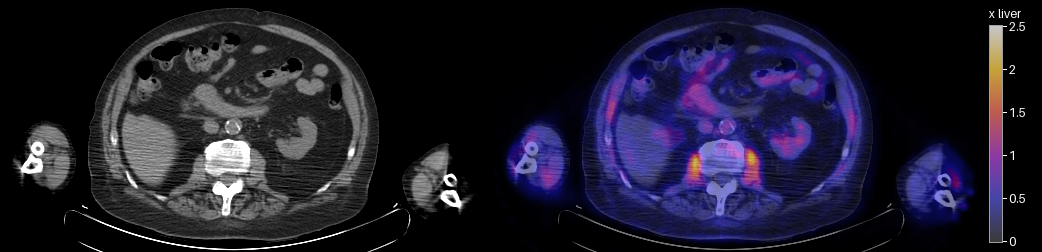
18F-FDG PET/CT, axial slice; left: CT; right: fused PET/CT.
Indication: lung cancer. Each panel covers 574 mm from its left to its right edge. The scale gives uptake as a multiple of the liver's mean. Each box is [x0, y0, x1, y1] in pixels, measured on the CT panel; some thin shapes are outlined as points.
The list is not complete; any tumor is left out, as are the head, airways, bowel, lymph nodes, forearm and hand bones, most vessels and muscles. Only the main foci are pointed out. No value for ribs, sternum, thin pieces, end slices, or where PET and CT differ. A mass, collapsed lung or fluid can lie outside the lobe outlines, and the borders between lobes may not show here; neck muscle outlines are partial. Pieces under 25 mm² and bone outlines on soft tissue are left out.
The slice passes through the abdomen.
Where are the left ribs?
At [349, 149, 353, 156] and [318, 184, 328, 192].
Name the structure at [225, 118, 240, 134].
Aorta.
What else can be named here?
Right deep back muscles: [173, 194, 220, 218]; mean uptake 0.4 times the liver's
Right psoas: [190, 157, 203, 183]
Left psoas: [251, 151, 262, 181]; mean uptake 1.5 times the liver's
Vertebrae (parts of two levels): [206, 140, 249, 170] and [217, 169, 224, 173] and [215, 184, 239, 214]
Inferior vena cava: [203, 119, 219, 132]
Liver: [122, 113, 176, 185]; here 0.5 times the whole liver's mean
Right ribs: [111, 138, 115, 144] and [126, 172, 136, 187] and [157, 195, 165, 199]
Left kidney: [276, 117, 316, 159]; mean uptake 0.8 times the liver's
Left deep back muscles: [233, 192, 280, 220]; mean uptake 0.3 times the liver's
Focal uptake at the edge of the right psoas, at [200, 160, 203, 166]: peak uptake 2.2 times the liver's mean.